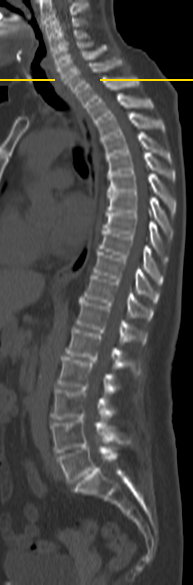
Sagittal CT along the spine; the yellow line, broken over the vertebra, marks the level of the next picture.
The line runs through the body of C7.
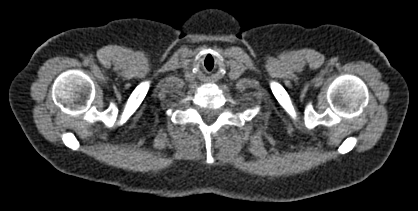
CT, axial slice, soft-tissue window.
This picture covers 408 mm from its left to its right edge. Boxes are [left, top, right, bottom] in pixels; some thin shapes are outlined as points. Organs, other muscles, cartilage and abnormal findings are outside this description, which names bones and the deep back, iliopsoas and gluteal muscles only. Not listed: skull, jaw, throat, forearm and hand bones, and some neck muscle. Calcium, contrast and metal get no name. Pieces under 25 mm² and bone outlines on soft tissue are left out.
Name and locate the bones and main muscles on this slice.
[{"structure": "C7", "location": "[182, 88, 226, 107]"}, {"structure": "part of T1", "location": "outline 187,109 197,112 205,126 212,126 224,112 240,114 243,125 221,124 210,132 212,161 208,162 207,143 199,123 187,120 179,124 171,120 174,112"}, {"structure": "left rib 1", "location": "[240, 108, 258, 119]"}, {"structure": "right rib 1", "location": "[167, 110, 172, 115]"}, {"structure": "left clavicle", "location": "outline 271,80 277,82 285,91 294,115 275,96 270,86"}, {"structure": "right clavicle", "location": "outline 145,80 149,80 149,86 144,96 121,122 122,114 132,93"}, {"structure": "left humerus", "location": "[327, 75, 368, 119]"}, {"structure": "right humerus", "location": "[52, 70, 94, 117]"}, {"structure": "left scapula", "location": "[304, 106, 344, 128] and [338, 138, 355, 153]"}, {"structure": "right scapula", "location": "[78, 104, 117, 127] and [63, 133, 78, 149]"}, {"structure": "left paraspinal muscles", "location": "[214, 128, 240, 159]"}, {"structure": "right paraspinal muscles", "location": "[173, 125, 201, 156]"}]